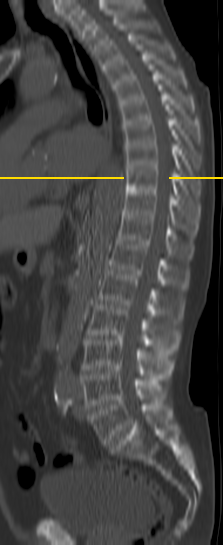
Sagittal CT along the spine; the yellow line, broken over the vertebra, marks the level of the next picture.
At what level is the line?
Level: T9.
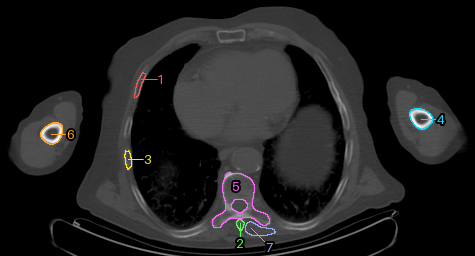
CT, axial slice, bone window.
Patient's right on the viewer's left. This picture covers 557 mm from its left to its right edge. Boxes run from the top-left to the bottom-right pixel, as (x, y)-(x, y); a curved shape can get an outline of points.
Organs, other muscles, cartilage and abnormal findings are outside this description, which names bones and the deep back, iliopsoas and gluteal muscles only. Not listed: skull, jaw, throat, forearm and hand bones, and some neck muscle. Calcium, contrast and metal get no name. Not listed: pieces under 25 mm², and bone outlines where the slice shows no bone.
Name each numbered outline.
1: right 5th rib
2: T8 vertebra
3: right 7th rib
4: left humerus
5: T9 vertebra
6: right humerus
7: left deep back muscles
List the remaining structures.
Left 5th rib: (317, 58)-(335, 90)
Left 6th rib: (339, 105)-(348, 128)
Left 7th rib: (345, 142)-(351, 163)
Left 8th rib: (335, 178)-(346, 201)
Left 9th rib: (279, 219)-(318, 230)
Right 6th rib: (124, 118)-(131, 137)
Right 8th rib: (132, 187)-(148, 214)
Right 9th rib: (171, 222)-(205, 237)
Sternum: (217, 29)-(246, 42)
Right deep back muscles: (206, 223)-(236, 237)